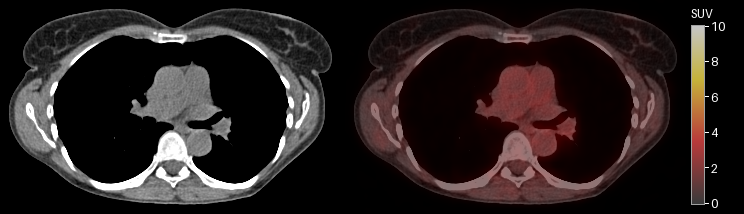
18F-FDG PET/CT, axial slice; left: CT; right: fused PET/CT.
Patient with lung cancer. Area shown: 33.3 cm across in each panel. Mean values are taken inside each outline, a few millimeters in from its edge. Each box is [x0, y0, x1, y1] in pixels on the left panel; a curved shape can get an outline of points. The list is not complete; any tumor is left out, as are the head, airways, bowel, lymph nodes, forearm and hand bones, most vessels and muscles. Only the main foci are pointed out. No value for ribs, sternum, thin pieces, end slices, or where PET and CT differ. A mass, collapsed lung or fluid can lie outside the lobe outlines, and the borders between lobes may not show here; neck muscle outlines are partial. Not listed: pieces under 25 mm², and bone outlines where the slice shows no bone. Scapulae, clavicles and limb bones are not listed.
The slice passes through the chest.
[{"structure": "lower lobe of the left lung", "location": "[193, 127, 281, 182]", "uptake": "mean SUV 0.4"}, {"structure": "lower lobe of the right lung", "location": "[56, 115, 170, 182]", "uptake": "mean SUV 0.3"}, {"structure": "upper lobe of the left lung", "location": "[185, 36, 287, 131]", "uptake": "mean SUV 0.3"}, {"structure": "upper lobe of the right lung", "location": "[54, 36, 189, 119]", "uptake": "mean SUV 0.3"}, {"structure": "aorta", "location": "[155, 66, 183, 92] and [187, 130, 212, 156]", "uptake": "mean SUV 1.7"}, {"structure": "pulmonary artery", "location": "[144, 64, 209, 119] and [219, 120, 230, 134]", "uptake": "mean SUV 1.8"}, {"structure": "left paraspinal muscles", "location": "[178, 180, 210, 199]", "uptake": "mean SUV 1.0"}, {"structure": "right paraspinal muscles", "location": "[141, 178, 169, 196]", "uptake": "mean SUV 1.2"}, {"structure": "sternum", "location": "[158, 34, 184, 42]"}, {"structure": "vertebrae (parts of two levels)", "location": "[157, 134, 187, 160] and [157, 168, 164, 173] and [179, 168, 188, 174] and [156, 174, 187, 187]"}, {"structure": "right ribs", "location": "[70, 46, 92, 65] and [50, 83, 57, 95] and [47, 106, 52, 117] and [51, 124, 57, 139] and [62, 147, 75, 171] and outline 155,156 156,167 138,185 99,188 91,182 114,184 130,180 147,169"}, {"structure": "left ribs", "location": "[242, 40, 266, 55] and [281, 76, 289, 88] and [288, 98, 292, 108] and [287, 115, 292, 126] and [272, 136, 284, 163] and outline 190,157 199,170 222,182 238,184 257,177 254,182 243,188 211,186 204,183 188,167 187,160"}]